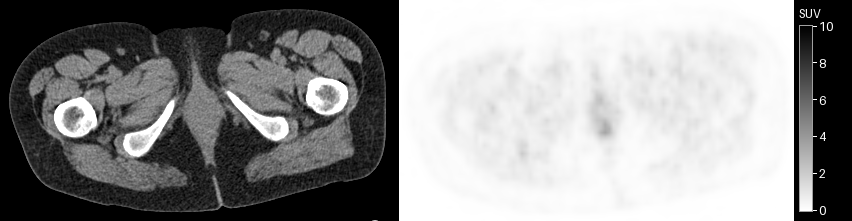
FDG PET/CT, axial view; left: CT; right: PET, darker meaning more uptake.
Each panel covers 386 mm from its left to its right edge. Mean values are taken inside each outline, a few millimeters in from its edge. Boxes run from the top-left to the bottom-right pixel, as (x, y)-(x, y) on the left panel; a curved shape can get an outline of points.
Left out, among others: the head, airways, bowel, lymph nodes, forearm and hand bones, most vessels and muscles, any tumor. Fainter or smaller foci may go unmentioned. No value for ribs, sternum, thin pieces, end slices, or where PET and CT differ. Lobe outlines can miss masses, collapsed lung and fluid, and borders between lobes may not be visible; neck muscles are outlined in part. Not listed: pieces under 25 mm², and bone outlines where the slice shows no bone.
The slice passes through the pelvis.
[{"structure": "left gluteus maximus", "location": "(248, 120)-(350, 181)", "uptake": "SUVmean about 0.6"}, {"structure": "right gluteus maximus", "location": "(66, 145)-(184, 188)", "uptake": "SUVmean about 0.6"}, {"structure": "left iliopsoas", "location": "(296, 68)-(312, 84)"}, {"structure": "right iliopsoas", "location": "(86, 89)-(101, 102)"}, {"structure": "left inferior pubic (ischiopubic) ramus and ischium", "location": "outline (226, 91) (232, 92) (257, 114) (282, 117) (287, 123) (287, 133) (276, 141) (266, 138) (236, 107)", "uptake": "SUVmean about 0.8"}, {"structure": "right inferior pubic (ischiopubic) ramus and ischium", "location": "outline (171, 100) (172, 111) (152, 145) (142, 155) (129, 155) (123, 147) (125, 135) (152, 126)", "uptake": "SUVmean about 0.7"}, {"structure": "left femur", "location": "(306, 77)-(347, 114)", "uptake": "SUVmean about 0.6"}, {"structure": "right femur", "location": "(54, 97)-(96, 136)", "uptake": "SUVmean about 0.7"}]